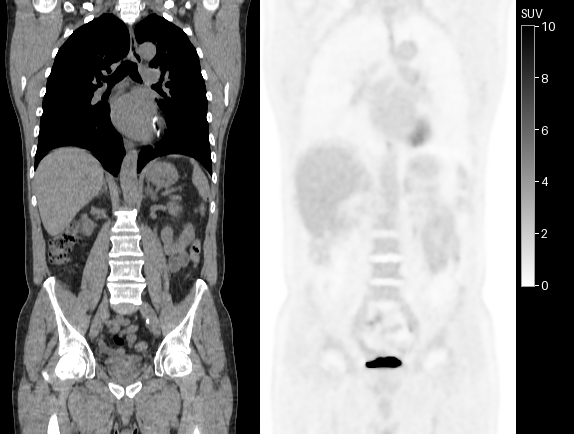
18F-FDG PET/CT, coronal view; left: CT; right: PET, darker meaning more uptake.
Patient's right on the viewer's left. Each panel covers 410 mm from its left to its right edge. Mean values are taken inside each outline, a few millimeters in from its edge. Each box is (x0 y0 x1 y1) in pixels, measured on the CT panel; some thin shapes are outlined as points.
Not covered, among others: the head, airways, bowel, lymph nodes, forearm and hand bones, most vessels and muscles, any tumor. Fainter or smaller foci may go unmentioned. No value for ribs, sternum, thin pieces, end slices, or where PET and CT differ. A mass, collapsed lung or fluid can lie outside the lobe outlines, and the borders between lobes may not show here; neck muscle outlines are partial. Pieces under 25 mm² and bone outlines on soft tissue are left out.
The plane lies in the middle of the trunk.
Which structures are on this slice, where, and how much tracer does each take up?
The left adrenal is at (144 180 156 198). Right adrenal: (98 180 107 193). The bladder is at (105 355 140 372), peak above the display maximum of SUV 10. The left kidney is at (166 201 182 218). The right kidney is at (80 213 93 235). Liver (34 147 102 235): mean SUV 1.9. Lower lobe of the left lung, outline 180,128 187,129 198,136 201,142 208,145 211,174 200,160 182,153 154,156 137,170 138,156 142,147 149,145 152,149 162,149 171,139 172,129, mean SUV 0.3. The lower lobe of the right lung is at (34 103 123 176), mean SUV 0.5. Middle lobe of the right lung outline 88,94 92,94 89,104 97,106 90,109 76,107 62,113 53,114 40,125 43,105 56,103 57,101 74,100 79,96 87,96: mean SUV 0.3. Upper lobe of the left lung, (135 14 208 144), mean SUV 0.4. Upper lobe of the right lung (43 14 128 104): mean SUV 0.3. Pancreas at (171 196 180 200). The spleen is at (189 157 209 197) and (169 156 179 156), mean SUV 0.9. The stomach with its contents is at (146 161 177 186), mean SUV 1.3. Heart muscle, (156 121 164 135), SUV up to 4.1 here. Left atrium (111 93 153 137): mean SUV 1.5. Aorta (120 149 137 204) and (140 44 154 58): mean SUV 1.5. The left iliac vein is at (140 301 159 337), mean SUV 1.6. Right iliac vein (90 299 107 337): mean SUV 1.5. Portal or splenic vein at (163 184 184 195). Pulmonary artery (141 70 156 81) and (98 89 106 95): mean SUV 1.4. The left gluteus medius is at (200 292 220 356), mean SUV 0.7. Right gluteus medius, (24 290 48 368), mean SUV 0.7. Left gluteus minimus (192 313 206 359): mean SUV 0.7. Right gluteus minimus (43 308 57 361): mean SUV 0.7. Left iliopsoas muscle outline 143,226 147,227 153,234 161,252 165,266 168,298 172,305 174,306 178,303 188,290 193,290 193,300 186,314 175,328 167,333 163,331 160,324 158,311 149,295 146,275 143,270 145,258 141,246 and (182 383 192 400): mean SUV 0.6. Right iliopsoas muscle (55 226 109 333) and (59 385 67 398): mean SUV 0.5. The left iliac bone and acetabulum are at outline 197,280 202,280 206,288 193,313 187,345 189,351 173,352 165,360 164,365 162,364 163,372 161,375 156,375 154,372 154,359 158,348 169,332 173,331 186,316 194,302, mean SUV 1.1. Left pelvic bone, (126 381 140 398), mean SUV 1.3. The right iliac bone and acetabulum are at outline 49,276 53,278 53,291 59,309 68,323 84,339 92,353 96,371 92,377 86,377 84,366 78,358 62,356 59,352 57,320 46,289 43,286, mean SUV 1.1. Right pubis (108 383 123 398): mean SUV 1.5. Left clavicle at (165 0 172 8). Right clavicle: (84 3 92 11). Left femur, (164 352 191 377) and (193 427 199 433), mean SUV 0.6. Right femur (54 353 84 380) and (48 413 59 433) and (43 373 48 380): mean SUV 0.6. Left humerus at (203 0 218 9). The right humerus is at (33 0 55 13), mean SUV 0.5. Left scapula at (225 86 227 104). Right scapula: (65 2 72 11) and (21 77 24 86). Vertebrae (parts of 7 levels), (119 0 136 1) and (120 3 138 18) and (124 19 133 23) and (112 210 137 230) and (108 236 142 256) and (108 261 142 281) and (108 283 144 303), mean SUV 1.7. Right ribs: (84 10 92 23) and (64 30 71 37) and (52 49 57 57) and (45 68 50 76) and (40 87 45 97) and (37 108 41 116) and (34 126 38 135) and (31 145 35 156) and (30 168 33 177) and (32 196 34 204). Left ribs at (163 10 171 20) and (183 28 190 34) and (196 49 201 57) and (202 72 206 79) and (206 93 211 100) and (207 114 211 121) and (209 135 214 144) and (211 152 215 162) and (212 173 215 183) and (211 203 214 211).